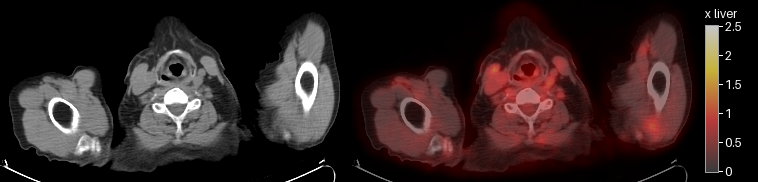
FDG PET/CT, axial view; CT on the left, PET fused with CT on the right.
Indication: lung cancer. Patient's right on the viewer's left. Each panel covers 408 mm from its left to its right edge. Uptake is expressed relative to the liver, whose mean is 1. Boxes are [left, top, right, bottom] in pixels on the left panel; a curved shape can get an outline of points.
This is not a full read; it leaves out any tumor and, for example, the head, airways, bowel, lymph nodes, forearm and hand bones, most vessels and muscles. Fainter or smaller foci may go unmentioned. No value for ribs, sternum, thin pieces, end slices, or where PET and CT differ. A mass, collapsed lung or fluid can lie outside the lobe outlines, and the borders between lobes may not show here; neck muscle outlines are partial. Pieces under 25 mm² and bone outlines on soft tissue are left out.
The slice passes through the middle of the neck.
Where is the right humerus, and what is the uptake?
At [48, 96, 78, 132]; mean uptake 0.2 times the liver's.
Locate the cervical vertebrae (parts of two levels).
At [165, 88, 185, 102] and outline 165,97 170,101 164,105 165,107 176,117 184,112 190,102 195,99 200,101 196,108 186,112 183,116 179,134 174,120 167,113 157,112 152,107 155,103 163,104 and [182, 97, 186, 102].
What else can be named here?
Left humerus: [296, 61, 317, 110]; mean uptake 0.2 times the liver's
Right scapula: [79, 139, 84, 149]